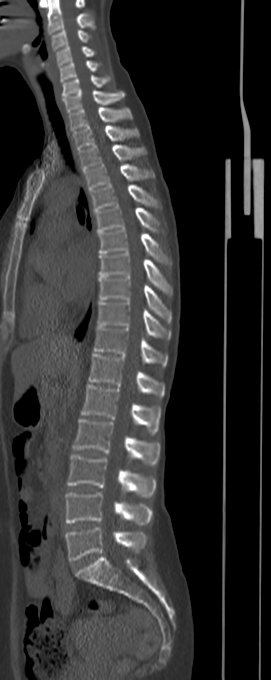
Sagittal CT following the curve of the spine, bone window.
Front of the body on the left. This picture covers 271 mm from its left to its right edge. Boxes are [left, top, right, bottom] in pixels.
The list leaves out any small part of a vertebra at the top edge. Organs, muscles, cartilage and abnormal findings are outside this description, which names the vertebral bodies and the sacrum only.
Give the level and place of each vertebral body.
Vertebral bodies, top to bottom:
- C2: [47, 0, 62, 34] (cut by the top edge)
- C3: [52, 33, 67, 46]
- C4: [57, 49, 70, 62]
- C5: [60, 66, 74, 79]
- C6: [63, 80, 79, 93]
- C7: [65, 96, 81, 109]
- T1: [70, 112, 86, 127]
- T2: [74, 129, 94, 147]
- T3: [80, 148, 99, 166]
- T4: [86, 168, 109, 187]
- T5: [91, 188, 115, 207]
- T6: [97, 208, 123, 229]
- T7: [100, 230, 127, 250]
- T8: [101, 253, 130, 274]
- T9: [99, 277, 130, 299]
- T10: [97, 302, 129, 325]
- T11: [95, 328, 127, 353]
- T12: [90, 356, 123, 384]
- L1: [83, 386, 118, 416]
- L2: [74, 420, 112, 449]
- L3: [68, 455, 106, 485]
- L4: [66, 492, 101, 522]
- L5: [66, 530, 101, 559]
- Sacrum and coccyx: [75, 556, 173, 663]